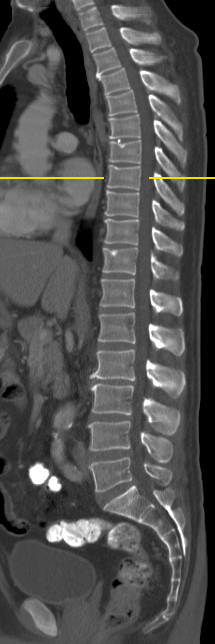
The yellow line on this side view shows where the following axial slice lies.
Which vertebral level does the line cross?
The slice is at T8.
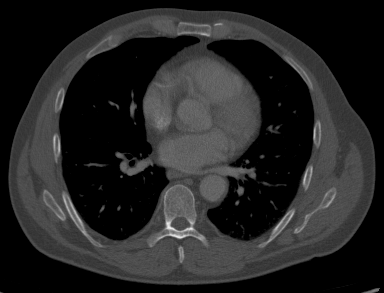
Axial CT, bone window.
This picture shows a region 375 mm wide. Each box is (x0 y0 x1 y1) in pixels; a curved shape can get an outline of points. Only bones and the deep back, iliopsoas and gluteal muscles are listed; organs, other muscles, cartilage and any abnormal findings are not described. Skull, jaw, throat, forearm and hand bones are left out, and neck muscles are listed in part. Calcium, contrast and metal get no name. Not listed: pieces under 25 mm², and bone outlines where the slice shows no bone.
On this slice:
- Part of T7: (179 246 183 261)
- T8 vertebra: (148 184 207 246)
- Left 5th rib: (286 58 312 89)
- Left 6th rib: (314 121 319 148)
- Left 7th rib: (303 166 312 191)
- Left 8th rib: (257 210 293 246)
- Right 5th rib: (86 46 104 57)
- Right 6th rib: (55 89 64 112)
- Right 7th rib: (54 135 59 162)
- Right 8th rib: outline 63,192 70,200 88,236 104,246 94,245 75,225 63,200
- Sternum: (178 22 211 35)
- Left scapula: outline 330,189 336,191 333,200 324,208 314,212 303,228 299,232 295,232 295,229 304,221 305,216 319,205 324,194
- Right scapula: (43 190 64 219)
- Left deep back muscles: (186 241 233 268)
- Right deep back muscles: (125 240 175 269)